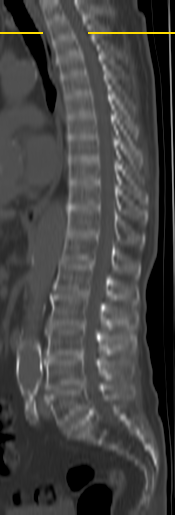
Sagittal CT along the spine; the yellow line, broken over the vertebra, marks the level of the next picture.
The slice is at T2.
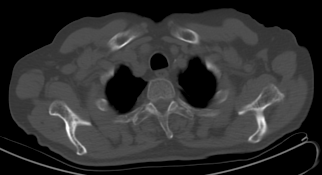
Transverse CT slice, bone window.
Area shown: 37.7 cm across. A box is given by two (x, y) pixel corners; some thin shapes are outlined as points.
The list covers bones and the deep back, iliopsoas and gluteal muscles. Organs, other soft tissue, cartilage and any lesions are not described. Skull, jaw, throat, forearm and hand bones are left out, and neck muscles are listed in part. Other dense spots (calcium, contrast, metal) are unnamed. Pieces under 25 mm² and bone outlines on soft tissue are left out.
| Structure | Location |
|---|---|
| T2 vertebra | (147, 78)-(174, 100) and outline (152, 111) (162, 115) (166, 111) (173, 111) (167, 117) (167, 126) (172, 134) (171, 137) (169, 138) (166, 135) (157, 117) (151, 112) |
| part of T3 | (133, 103)-(157, 124) and (168, 101)-(191, 119) |
| left 1st rib | (206, 60)-(220, 77) |
| left 2nd rib | (215, 91)-(227, 102) |
| left 3rd rib | (194, 109)-(214, 115) and (177, 99)-(192, 112) |
| right 1st rib | (101, 70)-(112, 83) |
| right 2nd rib | (97, 99)-(107, 110) |
| right 3rd rib | (118, 106)-(142, 122) |
| left clavicle | (177, 29)-(200, 45) |
| right clavicle | (107, 32)-(133, 52) |
| left scapula | outline (269, 83) (279, 88) (283, 99) (263, 110) (269, 130) (258, 141) (251, 141) (249, 137) (257, 129) (256, 118) (251, 111) (239, 114) (238, 108) (253, 100) |
| right scapula | (49, 100)-(90, 154) |
| left deep back muscles | (170, 115)-(190, 134) |
| right deep back muscles | (136, 118)-(159, 138) |